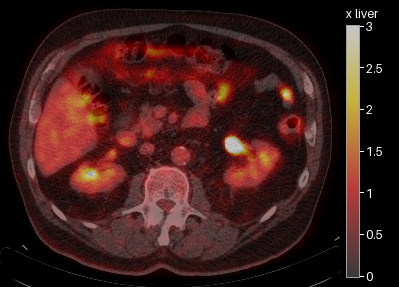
[18F]FDG PET/CT, axial slice; fused image.
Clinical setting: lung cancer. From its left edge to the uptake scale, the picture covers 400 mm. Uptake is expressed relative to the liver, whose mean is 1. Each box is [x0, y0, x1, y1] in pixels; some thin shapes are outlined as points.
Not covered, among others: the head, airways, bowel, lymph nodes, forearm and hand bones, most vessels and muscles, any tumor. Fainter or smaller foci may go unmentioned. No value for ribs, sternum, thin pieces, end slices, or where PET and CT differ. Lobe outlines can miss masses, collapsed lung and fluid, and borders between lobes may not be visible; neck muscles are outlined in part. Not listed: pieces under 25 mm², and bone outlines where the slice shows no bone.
Abdominal level.
Gallbladder at [76, 68, 98, 83]. The left kidney is at [222, 140, 278, 186], mean uptake 1.2 times the liver's. Right kidney [70, 163, 125, 193]: mean uptake 1.3 times the liver's. The liver is at [34, 77, 96, 176], mean uptake on this slice 1.1 times the whole liver's mean. Pancreas [137, 104, 161, 135]: mean uptake 0.7 times the liver's. Aorta [171, 146, 189, 165]: mean uptake 0.9 times the liver's. The inferior vena cava is at [139, 143, 154, 153]. The left deep back muscles are at [171, 219, 233, 257], mean uptake 0.3 times the liver's. Right deep back muscles [96, 217, 156, 255]: mean uptake 0.3 times the liver's. Left psoas, [191, 178, 208, 209], mean uptake 0.2 times the liver's. Right psoas, [129, 176, 140, 203], mean uptake 0.3 times the liver's. Vertebrae (parts of two levels) [123, 167, 204, 228] and [153, 212, 159, 223] and [158, 214, 177, 244]: mean uptake 0.6 times the liver's. Right ribs at [29, 111, 35, 122] and [28, 158, 33, 178] and [52, 205, 65, 220] and [82, 222, 96, 227]. Left ribs at [306, 130, 315, 145] and [299, 169, 308, 187] and [260, 206, 275, 222].
On PET there is increased uptake at [83, 169, 96, 179], in or next to the right kidney (peak above 3 times the liver's mean, the top of the scale).
There is increased uptake outside the named organs at [220, 87, 225, 99] and [282, 90, 289, 97] (highest among them: peak uptake 2.9 times the liver's mean). Uptake is also increased at [225, 136, 245, 153] (peak above 3 times the liver's mean, the top of the scale).